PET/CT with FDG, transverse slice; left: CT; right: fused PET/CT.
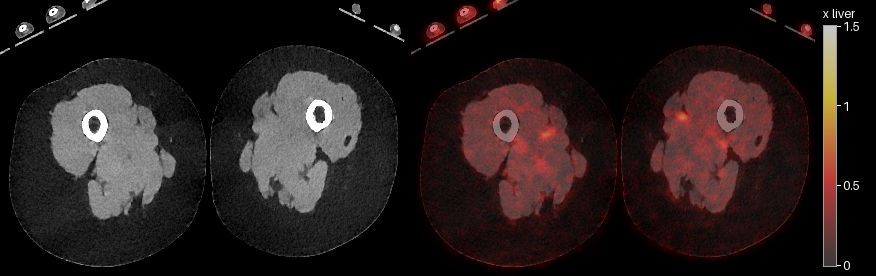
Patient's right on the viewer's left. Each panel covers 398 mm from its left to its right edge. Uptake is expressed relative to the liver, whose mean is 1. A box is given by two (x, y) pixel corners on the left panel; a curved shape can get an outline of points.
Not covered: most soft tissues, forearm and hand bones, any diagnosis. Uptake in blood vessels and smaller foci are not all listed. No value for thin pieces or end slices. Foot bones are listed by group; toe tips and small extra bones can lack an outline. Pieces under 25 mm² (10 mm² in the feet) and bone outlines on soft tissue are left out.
The slice passes through the thighs.
On this slice:
- Left femur: (306, 98)-(332, 130); about 0.1 x liver
- Right femur: (82, 108)-(107, 140); about 0.1 x liver